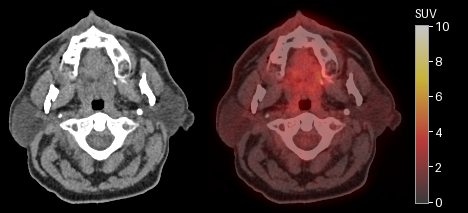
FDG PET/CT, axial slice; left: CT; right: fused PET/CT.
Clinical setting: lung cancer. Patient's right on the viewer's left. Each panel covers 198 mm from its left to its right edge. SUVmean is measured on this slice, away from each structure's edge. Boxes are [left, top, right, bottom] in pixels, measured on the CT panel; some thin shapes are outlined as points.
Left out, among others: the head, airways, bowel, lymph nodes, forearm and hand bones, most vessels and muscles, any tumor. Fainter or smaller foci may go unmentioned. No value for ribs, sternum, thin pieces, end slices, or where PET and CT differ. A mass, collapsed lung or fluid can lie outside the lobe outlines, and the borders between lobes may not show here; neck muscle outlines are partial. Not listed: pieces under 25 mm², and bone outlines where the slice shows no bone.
Level of the upper cervical spine.
[{"structure": "cervical vertebrae (parts of two levels)", "location": "outline 98,112 111,118 125,117 136,123 122,138 119,147 100,159 88,153 77,137 60,125 72,118 80,120 and [94, 118, 104, 130]", "uptake": "mean SUV 1.9"}]
Increased uptake at the level of the upper neck, near the midline, in front of the spine covers [80, 51, 123, 111] (SUV up to 4.3 here).